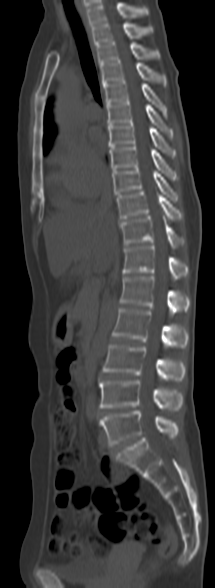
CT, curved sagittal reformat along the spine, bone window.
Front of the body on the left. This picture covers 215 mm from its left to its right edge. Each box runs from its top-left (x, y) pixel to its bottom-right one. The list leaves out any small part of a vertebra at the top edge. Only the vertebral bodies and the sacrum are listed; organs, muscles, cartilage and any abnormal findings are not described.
The vertebral bodies shown are:
- T1: (87, 7) to (104, 23)
- T2: (92, 25) to (111, 42)
- T3: (98, 45) to (117, 62)
- T4: (101, 63) to (123, 80)
- T5: (105, 84) to (128, 101)
- T6: (108, 104) to (131, 122)
- T7: (109, 126) to (134, 143)
- T8: (111, 147) to (137, 167)
- T9: (113, 171) to (140, 191)
- T10: (117, 195) to (148, 216)
- T11: (121, 219) to (152, 242)
- T12: (124, 246) to (154, 272)
- L1: (121, 276) to (153, 305)
- L2: (114, 309) to (150, 338)
- L3: (105, 345) to (145, 372)
- L4: (101, 381) to (140, 407)
- L5: (102, 411) to (140, 443)
- Sacrum and coccyx: (115, 438) to (200, 563)